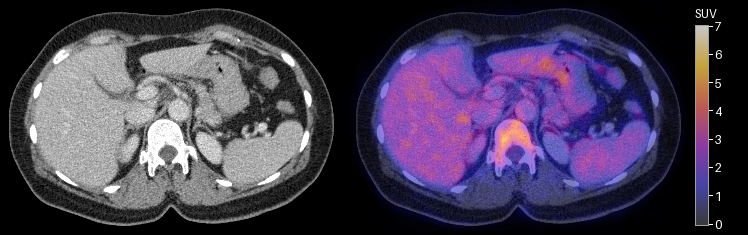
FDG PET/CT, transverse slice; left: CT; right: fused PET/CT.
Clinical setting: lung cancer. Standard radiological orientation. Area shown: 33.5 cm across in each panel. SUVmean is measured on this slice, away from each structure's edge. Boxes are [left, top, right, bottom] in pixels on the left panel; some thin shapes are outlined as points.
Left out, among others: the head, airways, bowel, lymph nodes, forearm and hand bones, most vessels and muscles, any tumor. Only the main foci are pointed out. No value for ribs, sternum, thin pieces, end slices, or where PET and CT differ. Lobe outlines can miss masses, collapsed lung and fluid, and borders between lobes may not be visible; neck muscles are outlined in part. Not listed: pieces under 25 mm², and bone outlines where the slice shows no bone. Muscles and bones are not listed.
Abdomen.
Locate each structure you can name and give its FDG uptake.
Outlined structures:
Left adrenal gland: [193, 114, 206, 130]
Right adrenal gland: [127, 125, 140, 130]
Left kidney: [195, 132, 222, 164]
Right kidney: [123, 135, 139, 161]
Liver: [35, 45, 139, 185] and [140, 43, 209, 76] and [141, 99, 157, 107]; SUVmean about 2.7
Pancreas: [196, 85, 220, 122]
Spleen: [223, 120, 302, 182]; SUVmean about 2.4
Stomach: [193, 54, 248, 118]; SUVmean about 2.4
Aorta: [169, 99, 189, 121]; SUVmean about 2.4
Inferior vena cava: [126, 103, 154, 124]; SUVmean about 2.4
Portal and splenic vein: [136, 85, 157, 99] and [255, 123, 266, 134] and [207, 120, 214, 124]